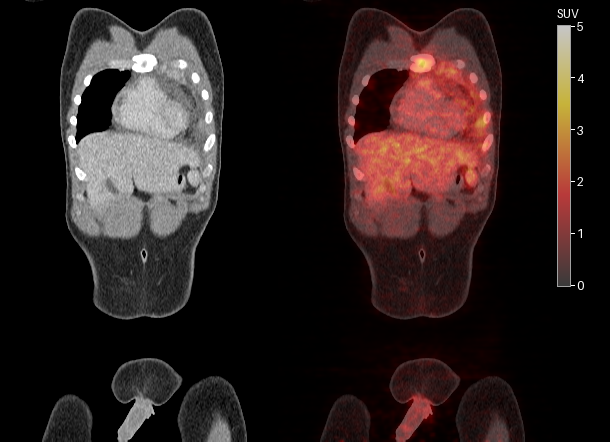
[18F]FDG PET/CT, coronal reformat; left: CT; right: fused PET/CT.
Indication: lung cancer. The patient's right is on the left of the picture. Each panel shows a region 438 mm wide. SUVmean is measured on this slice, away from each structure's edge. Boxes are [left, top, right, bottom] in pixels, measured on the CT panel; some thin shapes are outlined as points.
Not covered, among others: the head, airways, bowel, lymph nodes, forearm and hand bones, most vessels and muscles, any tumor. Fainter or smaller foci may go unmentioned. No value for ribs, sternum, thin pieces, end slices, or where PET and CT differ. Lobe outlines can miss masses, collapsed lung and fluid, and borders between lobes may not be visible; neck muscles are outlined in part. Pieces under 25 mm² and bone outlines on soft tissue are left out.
The plane lies in the front part of the trunk.
Gallbladder at [106, 178, 111, 186]. The liver is at [79, 133, 197, 211], SUVmean about 2.0. The right lower lobe is at [76, 135, 84, 141]. The right middle lobe is at [78, 84, 119, 134], SUVmean about 0.4, well below the liver. Right upper lobe, [92, 69, 128, 89], SUVmean about 0.4, well below the liver. The spleen is at [189, 169, 198, 184], SUVmean about 2.3, above the liver. Stomach at [171, 174, 185, 192]. The myocardium is at [161, 99, 188, 132], SUVmean about 1.5, below the liver. The left ventricle is at [172, 112, 183, 124]. Right ventricle, [118, 79, 176, 138], SUVmean about 1.4, below the liver. The sternum is at [132, 54, 155, 72]. The right ribs are at [85, 77, 91, 85] and [74, 96, 80, 104] and [71, 118, 75, 124] and [69, 137, 75, 147] and [76, 169, 84, 179]. Left ribs at [179, 60, 185, 68] and [191, 73, 198, 81] and [201, 90, 206, 98] and [205, 112, 211, 123] and [204, 135, 214, 149].